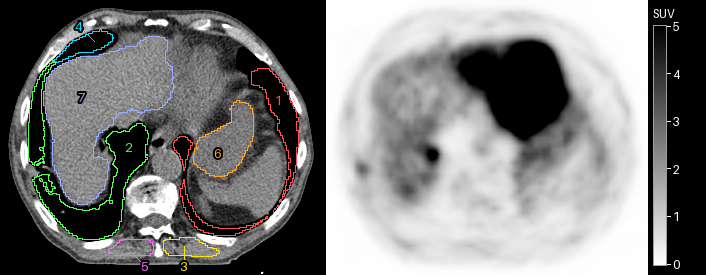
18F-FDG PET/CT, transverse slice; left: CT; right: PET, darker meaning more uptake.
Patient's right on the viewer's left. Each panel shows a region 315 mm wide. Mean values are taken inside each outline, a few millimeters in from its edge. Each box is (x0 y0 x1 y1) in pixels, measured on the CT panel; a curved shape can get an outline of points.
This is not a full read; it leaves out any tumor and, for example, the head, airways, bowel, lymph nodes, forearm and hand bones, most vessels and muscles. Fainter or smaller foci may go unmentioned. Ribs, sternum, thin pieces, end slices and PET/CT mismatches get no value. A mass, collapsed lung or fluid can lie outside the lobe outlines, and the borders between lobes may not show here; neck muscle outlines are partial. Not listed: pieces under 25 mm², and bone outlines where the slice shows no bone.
Lower chest and upper abdomen.
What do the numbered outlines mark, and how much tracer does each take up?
1: left lower lobe, SUVmean 0.5
2: right lower lobe, SUVmean 0.6
3: left deep back muscles, SUVmean 0.6
4: right middle lobe
5: right deep back muscles, SUVmean 0.8
6: stomach, SUVmean 2.8; within 1 cm of its outline or inside it: peak above SUV 5, the top of the scale
7: liver, SUVmean 2.4
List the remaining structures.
Left kidney: (197 196 210 215)
Left upper lobe: (239 51 267 70)
Spleen: (200 145 282 213); SUVmean 1.3
Aorta: (151 148 181 178); SUVmean 0.9
Inferior vena cava: (114 111 139 127); SUVmean 1.4
Vertebrae (parts of three levels): (126 176 159 190) and (133 185 178 216) and (140 225 172 238) and (156 245 161 255)
Right ribs: (39 48 58 70) and (20 96 28 122) and (20 140 27 165) and (34 200 56 230) and (83 240 112 247)
Left ribs: (257 54 270 62) and (290 90 301 112) and (297 140 305 167) and (266 199 289 227) and (199 234 236 246)
There is a focus of increased uptake in the chest, right of the midline, next to the liver and the right lower lobe (peak above SUV 5, the top of the scale), at (99 147 112 162).